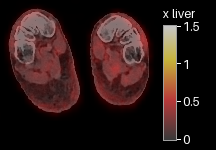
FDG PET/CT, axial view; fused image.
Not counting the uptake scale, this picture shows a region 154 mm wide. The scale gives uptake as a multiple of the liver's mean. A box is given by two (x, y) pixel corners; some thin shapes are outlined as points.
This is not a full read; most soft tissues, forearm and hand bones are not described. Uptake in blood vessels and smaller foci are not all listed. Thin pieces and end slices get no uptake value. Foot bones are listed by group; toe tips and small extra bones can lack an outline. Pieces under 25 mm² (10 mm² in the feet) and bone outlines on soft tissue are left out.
The slice passes through the ankles or feet.
| Structure | Location | Uptake |
|---|---|---|
| left tarsal bones | (97, 15)-(142, 63) | mean uptake 0.1 times the liver's |
| right tarsal bones | (14, 12)-(53, 63) | mean uptake 0.1 times the liver's |